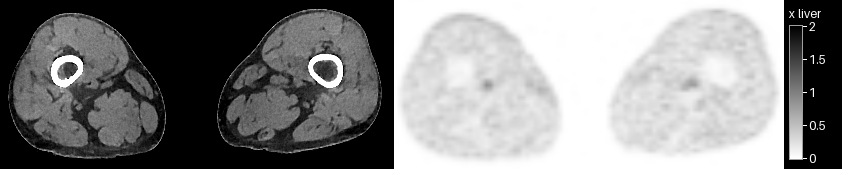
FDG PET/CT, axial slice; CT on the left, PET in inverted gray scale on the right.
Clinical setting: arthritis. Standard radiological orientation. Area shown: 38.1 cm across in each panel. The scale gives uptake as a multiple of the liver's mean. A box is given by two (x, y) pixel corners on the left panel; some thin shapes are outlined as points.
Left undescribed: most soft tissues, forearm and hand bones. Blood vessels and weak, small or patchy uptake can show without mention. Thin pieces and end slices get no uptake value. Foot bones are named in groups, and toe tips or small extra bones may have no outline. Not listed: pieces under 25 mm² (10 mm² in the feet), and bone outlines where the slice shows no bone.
Thighs.
On this slice:
Left femur: (309, 53)-(343, 87); mean uptake 0.1 times the liver's
Right femur: (51, 54)-(82, 87); mean uptake 0.1 times the liver's